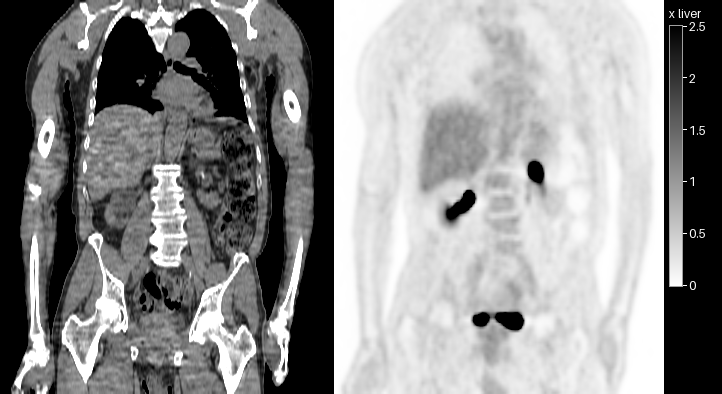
[18F]FDG PET/CT, coronal view; CT on the left, PET in inverted gray scale on the right.
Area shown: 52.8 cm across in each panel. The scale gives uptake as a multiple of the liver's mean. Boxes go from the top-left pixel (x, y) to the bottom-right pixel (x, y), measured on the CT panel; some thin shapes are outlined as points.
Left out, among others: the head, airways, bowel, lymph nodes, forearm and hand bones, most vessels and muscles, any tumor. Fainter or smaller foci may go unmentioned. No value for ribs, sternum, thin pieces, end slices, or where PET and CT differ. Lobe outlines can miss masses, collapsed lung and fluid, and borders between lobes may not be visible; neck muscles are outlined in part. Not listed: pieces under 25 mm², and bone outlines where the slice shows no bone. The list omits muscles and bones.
The plane lies in the middle of the trunk.
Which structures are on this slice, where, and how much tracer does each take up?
[{"structure": "urinary bladder", "location": "(141, 316) to (182, 327)", "uptake": "peak above 2.5 times the liver's mean, the top of the scale"}, {"structure": "left kidney", "location": "(197, 191) to (218, 209)"}, {"structure": "right kidney", "location": "(105, 191) to (130, 227)"}, {"structure": "liver", "location": "(87, 106) to (154, 199)", "uptake": "mean uptake on this slice 1.0 times the whole liver's mean"}, {"structure": "left lower lobe", "location": "(216, 109) to (247, 121)"}, {"structure": "right lower lobe", "location": "outline (158, 53) (162, 56) (165, 66) (164, 71) (161, 71) (160, 68) (152, 68) (149, 74) (137, 77) (136, 80) (138, 84) (153, 84) (151, 96) (154, 100) (158, 100) (161, 108) (155, 108) (154, 112) (148, 112) (147, 108) (141, 108) (140, 105) (132, 105) (131, 102) (112, 102) (111, 105) (104, 105) (103, 108) (98, 108) (97, 112) (95, 112) (97, 108) (95, 100) (97, 97) (103, 97) (109, 91) (123, 91) (126, 87) (126, 81) (122, 75) (125, 72) (132, 72) (137, 66) (145, 66) (146, 63) (150, 63) (153, 56) (157, 56)", "uptake": "mean uptake 0.4 times the liver's"}, {"structure": "right middle lobe", "location": "(97, 75) to (125, 96)"}, {"structure": "left upper lobe", "location": "(176, 9) to (245, 115)", "uptake": "mean uptake 0.2 times the liver's"}, {"structure": "right upper lobe", "location": "(98, 19) to (157, 77)", "uptake": "mean uptake 0.2 times the liver's"}, {"structure": "pancreas", "location": "(199, 147) to (220, 158)"}, {"structure": "spleen", "location": "(225, 119) to (232, 121)"}, {"structure": "stomach", "location": "(189, 128) to (214, 149)", "uptake": "mean uptake 0.8 times the liver's"}, {"structure": "myocardium", "location": "(194, 97) to (212, 118)"}, {"structure": "left atrium", "location": "(160, 78) to (196, 102)", "uptake": "mean uptake 0.8 times the liver's"}, {"structure": "aorta", "location": "(164, 109) to (187, 158) and (168, 31) to (190, 58)", "uptake": "mean uptake 0.8 times the liver's"}, {"structure": "left iliac vein", "location": "outline (181, 253) (187, 253) (193, 263) (197, 277) (201, 281) (201, 290) (198, 293) (194, 287) (191, 272) (183, 265)"}, {"structure": "right iliac vein", "location": "(133, 260) to (149, 284)"}, {"structure": "inferior vena cava", "location": "(146, 138) to (155, 168)"}, {"structure": "pulmonary artery", "location": "(186, 59) to (197, 68)"}]
On PET there is increased uptake at (139, 313) to (155, 324) and (161, 313) to (189, 330), in or next to the urinary bladder (brightest of these: peak above 2.5 times the liver's mean, the top of the scale). On PET there is increased uptake at (112, 191) to (141, 221), in or next to the right kidney (peak above 2.5 times the liver's mean, the top of the scale).
Further areas of uptake in the abdomen or pelvis: (194, 163) to (209, 183); peak above 2.5 times the liver's mean, the top of the scale.